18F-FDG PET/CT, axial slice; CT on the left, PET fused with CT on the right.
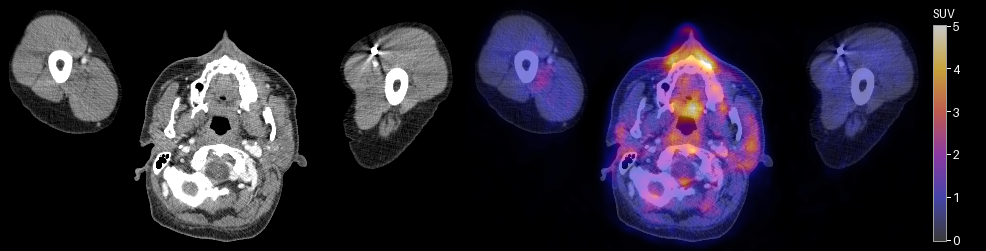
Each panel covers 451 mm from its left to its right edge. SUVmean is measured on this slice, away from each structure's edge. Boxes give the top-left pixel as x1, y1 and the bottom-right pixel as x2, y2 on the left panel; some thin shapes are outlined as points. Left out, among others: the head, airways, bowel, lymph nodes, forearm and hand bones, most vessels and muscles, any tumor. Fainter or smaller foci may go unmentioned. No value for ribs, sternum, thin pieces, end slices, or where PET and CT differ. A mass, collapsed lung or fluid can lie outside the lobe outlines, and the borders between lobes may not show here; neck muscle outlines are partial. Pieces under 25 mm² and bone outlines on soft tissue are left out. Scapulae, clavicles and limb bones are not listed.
Level of the upper cervical spine.
[{"structure": "cervical vertebra", "location": "x1=193 y1=144 x2=248 y2=171"}]
A focus of increased uptake lies at the level of the upper neck, over 4 cm in front of the spine, near the midline, at x1=198 y1=46 x2=253 y2=75; peak above SUV 5, the top of the scale. There is a focus of increased uptake at the level of the upper neck, near the midline, in front of the spine (peak SUV 4.9 in this picture), at x1=204 y1=91 x2=237 y2=122. Focal uptake at the level of the upper neck, near the midline, next to the spine, at x1=202 y1=131 x2=215 y2=144: peak SUV 3.5 in this picture. There is a focus of increased uptake at the level of the upper neck, far left of the midline (peak SUV 3.5 in this picture), at x1=280 y1=136 x2=290 y2=152. Focal uptake at the level of the upper neck, near the midline, behind the spine, at x1=214 y1=178 x2=223 y2=186: peak SUV 3.5 in this picture. Focal uptake at the level of the upper neck, left of the midline, in front of the spine, at x1=254 y1=102 x2=260 y2=111: peak SUV 3.4 in this picture.